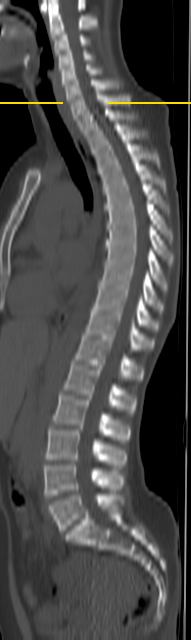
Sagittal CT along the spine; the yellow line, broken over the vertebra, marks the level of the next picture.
Level: C7.
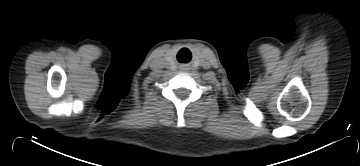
CT, axial slice, soft-tissue window.
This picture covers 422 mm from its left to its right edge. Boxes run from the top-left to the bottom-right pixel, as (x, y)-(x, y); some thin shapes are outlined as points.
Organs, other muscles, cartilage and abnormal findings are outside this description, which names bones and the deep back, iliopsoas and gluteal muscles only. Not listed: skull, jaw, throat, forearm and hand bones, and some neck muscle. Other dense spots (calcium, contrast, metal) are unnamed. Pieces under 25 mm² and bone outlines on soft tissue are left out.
[{"structure": "C7 vertebra", "location": "outline (176, 76) (191, 78) (197, 88) (210, 87) (183, 108) (183, 125) (180, 126) (175, 104) (155, 84) (166, 83)"}, {"structure": "left clavicle", "location": "(245, 101)-(262, 125)"}, {"structure": "right clavicle", "location": "(73, 101)-(82, 111)"}, {"structure": "left humerus", "location": "(277, 77)-(310, 120)"}, {"structure": "right humerus", "location": "(47, 65)-(65, 98)"}, {"structure": "left scapula", "location": "(273, 124)-(294, 136)"}, {"structure": "right scapula", "location": "(50, 97)-(72, 114)"}, {"structure": "left deep back muscles (part)", "location": "(185, 102)-(205, 124)"}, {"structure": "right deep back muscles (part)", "location": "(152, 98)-(173, 120)"}]